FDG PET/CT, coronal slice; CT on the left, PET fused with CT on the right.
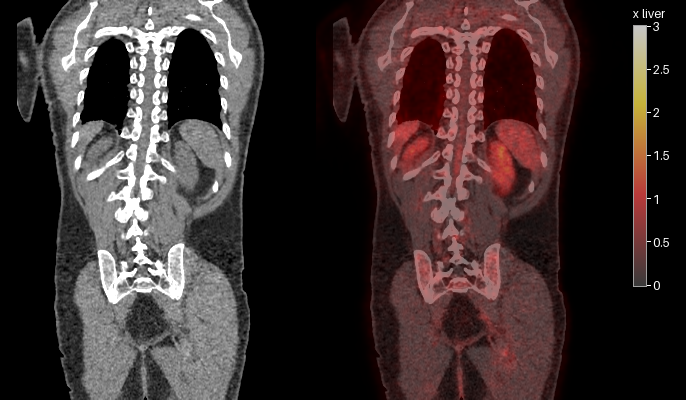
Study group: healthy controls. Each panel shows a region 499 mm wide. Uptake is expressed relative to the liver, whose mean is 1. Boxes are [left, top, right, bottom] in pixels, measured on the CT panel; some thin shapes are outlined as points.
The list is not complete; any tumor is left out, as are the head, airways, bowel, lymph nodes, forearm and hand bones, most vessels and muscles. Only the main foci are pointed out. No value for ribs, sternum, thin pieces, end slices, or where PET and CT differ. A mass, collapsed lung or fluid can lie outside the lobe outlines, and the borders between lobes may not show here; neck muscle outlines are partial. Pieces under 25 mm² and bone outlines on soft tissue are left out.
The plane lies in the back part of the trunk.
The left kidney is at [175, 144, 197, 188]. Right kidney at [89, 139, 111, 157]. The liver is at [80, 122, 102, 146], mean uptake on this slice 1.0 times the whole liver's mean. The left lower lobe is at [168, 31, 221, 128], mean uptake 0.3 times the liver's. The right lower lobe is at [80, 41, 129, 131], mean uptake 0.4 times the liver's. Spleen, [180, 122, 223, 170], mean uptake 0.8 times the liver's. The left deep back muscles are at [145, 185, 181, 257] and [152, 0, 168, 28], mean uptake 0.3 times the liver's. The right deep back muscles are at [94, 208, 130, 261] and [126, 3, 146, 28] and [84, 185, 93, 217], mean uptake 0.3 times the liver's. The left gluteus maximus is at [155, 262, 234, 399], mean uptake 0.3 times the liver's. Right gluteus maximus [76, 262, 132, 399]: mean uptake 0.3 times the liver's. Left gluteus medius [185, 248, 199, 276]: mean uptake 0.2 times the liver's. Left ilium, [168, 243, 182, 299], mean uptake 0.6 times the liver's. Right ilium [97, 251, 116, 301]: mean uptake 0.6 times the liver's. Sacrum [114, 267, 171, 302]: mean uptake 0.5 times the liver's. The left scapula is at outline 198,0 219,0 213,4 211,12 216,18 223,21 229,34 231,46 240,54 240,61 237,66 229,56 228,35 224,26 213,17 208,7, mean uptake 0.4 times the liver's. The right scapula is at outline 93,1 95,1 95,6 86,25 76,35 73,53 74,61 65,69 62,65 62,59 71,52 77,26 87,17 90,12 90,4, mean uptake 0.4 times the liver's. Vertebrae (parts of 15 levels) [148, 7, 150, 14] and [145, 19, 153, 28] and [129, 26, 170, 44] and [153, 44, 164, 55] and [135, 45, 147, 55] and [140, 57, 144, 69] and [155, 57, 160, 71] and [154, 73, 158, 87] and [138, 75, 143, 85] and [136, 89, 142, 103] and [153, 91, 158, 103] and [135, 107, 140, 122] and [151, 107, 158, 122] and [131, 123, 140, 140] and [150, 126, 158, 141] and [126, 144, 135, 159] and [146, 144, 157, 162] and [117, 163, 134, 188] and outline 147,164 153,173 164,177 165,182 161,182 157,178 147,179 144,189 141,189 140,180 and outline 124,186 126,186 126,192 128,193 127,199 139,198 138,206 142,208 145,219 138,219 133,209 126,222 122,220 122,211 126,207 126,201 123,198 108,200 110,193 116,195 and [146, 188, 152, 198] and [141, 190, 144, 200] and [115, 208, 125, 222] and [126, 220, 142, 238] and [132, 237, 145, 252] and [135, 253, 150, 264] and [155, 261, 158, 266]: mean uptake 0.5 times the liver's. Right ribs: [94, 26, 127, 37] and [126, 42, 133, 52] and [84, 47, 95, 61] and [130, 57, 137, 68] and [80, 69, 88, 83] and [130, 73, 136, 83] and [130, 88, 135, 97] and [77, 91, 83, 104] and [127, 108, 134, 116] and [73, 113, 79, 125] and [121, 129, 129, 138] and [72, 132, 76, 147] and [108, 151, 123, 165] and [75, 157, 79, 169] and [87, 170, 101, 179]. Left ribs: [185, 15, 199, 20] and [170, 26, 182, 34] and [202, 29, 215, 43] and [165, 42, 173, 52] and [214, 53, 223, 65] and [161, 59, 168, 69] and [220, 76, 226, 88] and [160, 76, 166, 85] and [161, 92, 166, 102] and [221, 98, 226, 112] and [160, 111, 165, 119] and [223, 123, 229, 138] and [161, 132, 167, 141] and [225, 152, 229, 166] and [161, 158, 172, 170] and [213, 183, 217, 191].